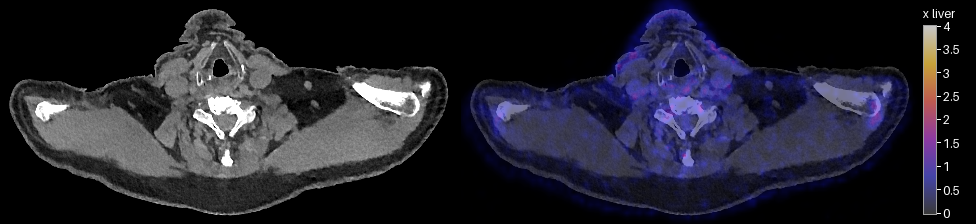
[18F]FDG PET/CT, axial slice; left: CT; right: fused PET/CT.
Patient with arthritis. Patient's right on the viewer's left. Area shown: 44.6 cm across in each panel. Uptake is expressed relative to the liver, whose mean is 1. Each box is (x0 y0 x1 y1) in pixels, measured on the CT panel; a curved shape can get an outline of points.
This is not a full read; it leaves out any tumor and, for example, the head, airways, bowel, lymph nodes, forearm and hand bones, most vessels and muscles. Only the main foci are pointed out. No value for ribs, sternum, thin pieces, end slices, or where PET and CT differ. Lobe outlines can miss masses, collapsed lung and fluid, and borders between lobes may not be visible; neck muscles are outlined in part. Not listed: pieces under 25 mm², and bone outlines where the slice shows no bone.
Level of the middle cervical spine.
Outlined structures:
Left deep back muscles (part): (236 140 261 167); mean uptake 0.3 times the liver's
Right deep back muscles (part): (184 136 212 165); mean uptake 0.5 times the liver's
Left clavicle: (346 75 419 113); mean uptake 0.4 times the liver's
Right clavicle: (36 101 82 120)
Left scapula: (418 79 434 107)
Cervical vertebrae (parts of three levels): (210 96 232 107) and outline 208,99 217,108 229,108 233,100 241,102 242,109 253,106 255,118 231,133 236,125 236,114 229,111 213,113 and outline 196,109 201,109 212,116 213,122 223,132 221,138 209,125 194,118 and (222 148 232 165)